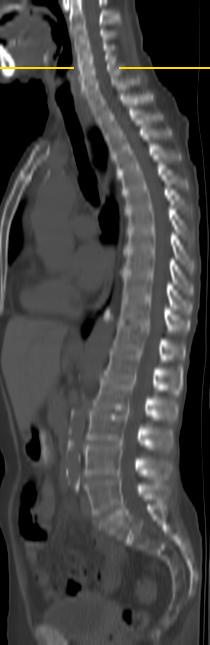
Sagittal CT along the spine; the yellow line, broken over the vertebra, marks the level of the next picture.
The line runs through the body of C5.
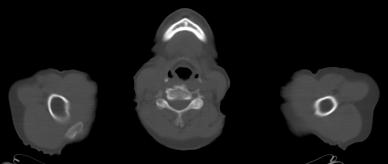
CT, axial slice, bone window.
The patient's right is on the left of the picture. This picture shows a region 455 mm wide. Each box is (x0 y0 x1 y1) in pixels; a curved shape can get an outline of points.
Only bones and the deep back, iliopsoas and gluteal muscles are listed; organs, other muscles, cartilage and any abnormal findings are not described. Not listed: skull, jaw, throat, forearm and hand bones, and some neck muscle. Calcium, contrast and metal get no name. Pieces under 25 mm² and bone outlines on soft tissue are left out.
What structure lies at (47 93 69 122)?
Right humerus.
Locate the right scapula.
At (66 124 79 137).
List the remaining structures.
C5 vertebra: (156 86 202 111)
Part of C6: outline 159,98 165,100 173,109 178,111 183,110 185,112 182,116 184,123 182,127 175,125 176,116 173,110 157,105 156,100
Left humerus: (313 95 338 116)